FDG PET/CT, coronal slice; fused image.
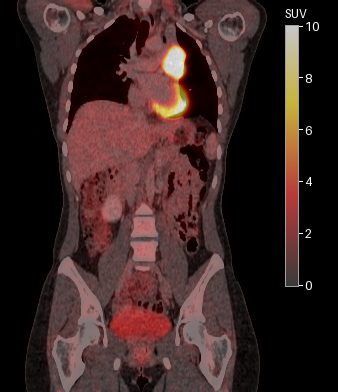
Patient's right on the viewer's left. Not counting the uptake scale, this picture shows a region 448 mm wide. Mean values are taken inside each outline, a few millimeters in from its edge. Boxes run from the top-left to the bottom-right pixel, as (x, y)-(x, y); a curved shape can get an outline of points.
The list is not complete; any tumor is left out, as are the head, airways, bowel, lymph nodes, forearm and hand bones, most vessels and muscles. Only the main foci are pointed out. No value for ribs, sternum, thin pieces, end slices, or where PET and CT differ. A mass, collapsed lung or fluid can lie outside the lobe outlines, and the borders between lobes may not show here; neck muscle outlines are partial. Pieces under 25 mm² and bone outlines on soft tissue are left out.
The plane lies in the middle of the trunk.
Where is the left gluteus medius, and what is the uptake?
At (210, 270)-(230, 329); SUVmean about 0.5.
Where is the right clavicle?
At (94, 8)-(101, 14).
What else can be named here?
Left ribs: (176, 23)-(184, 31) and (196, 39)-(200, 48) and (206, 56)-(209, 65) and (212, 71)-(216, 80) and (217, 88)-(220, 97) and (218, 105)-(221, 113) and (217, 120)-(220, 132) and (217, 146)-(220, 158) and (213, 176)-(216, 187)
Right gluteus medius: (48, 274)-(72, 338); SUVmean about 0.6
Right upper lobe: (76, 17)-(137, 72); SUVmean about 0.5
Left ilium and acetabulum: outline (214, 253) (218, 255) (223, 265) (210, 275) (205, 283) (202, 293) (202, 305) (200, 306) (200, 312) (204, 320) (202, 323) (188, 323) (183, 329) (180, 329) (178, 332) (179, 342) (176, 344) (176, 326) (182, 304) (195, 288) (199, 279) (203, 277) (210, 262) (210, 257); SUVmean about 1.1
Left iliac vein: outline (153, 263) (156, 264) (162, 277) (167, 279) (171, 291) (170, 297) (163, 292) (163, 285) (159, 276) (151, 271) (151, 264); SUVmean about 1.0
Right atrium: (127, 86)-(144, 108); SUVmean about 1.4
Left ventricle: (156, 88)-(176, 110); SUVmean about 2.7
Myocardium: outline (170, 84) (174, 84) (178, 88) (183, 99) (184, 108) (176, 115) (163, 117) (154, 110) (154, 107) (162, 111) (171, 111) (177, 106); SUVmean about 7.5
Left humerus: (218, 11)-(244, 40); SUVmean about 0.5
Urinary bladder: (113, 313)-(170, 335); peak SUV 3.8 in this picture
Stomach: (161, 120)-(195, 147); SUVmean about 1.8
Aorta: (145, 169)-(155, 202) and (145, 38)-(161, 50); SUVmean about 1.4
Portal and splenic vein: (107, 150)-(117, 155) and (156, 159)-(161, 166)
Right iliac vein: outline (130, 257) (132, 259) (131, 269) (124, 279) (119, 292) (115, 293) (116, 285) (123, 273) (123, 268); SUVmean about 1.2
Left scapula: (205, 21)-(211, 29)
Vertebrae (parts of five levels): (138, 0)-(150, 7) and (135, 204)-(150, 213) and (131, 218)-(156, 235) and (131, 242)-(156, 260) and (137, 266)-(146, 269); SUVmean about 1.9
Left upper lobe: (177, 28)-(216, 95); SUVmean about 0.4
Right kidney: (101, 195)-(120, 220); SUVmean about 1.6
Right femur: (52, 323)-(98, 391); SUVmean about 0.6
Left femur: (183, 321)-(230, 391); SUVmean about 0.6
Inferior vena cava: (124, 159)-(137, 205) and (135, 109)-(144, 123); SUVmean about 1.5
Left lower lobe: (190, 86)-(216, 128); SUVmean about 0.4
Right middle lobe: (74, 68)-(129, 89); SUVmean about 0.5
Left iliopsoas: outline (160, 216) (164, 218) (170, 237) (183, 253) (185, 278) (190, 278) (198, 266) (207, 263) (202, 277) (198, 279) (194, 288) (183, 301) (177, 299) (162, 271) (160, 236) (158, 232) (158, 218); SUVmean about 0.7
Right humerus: (43, 4)-(69, 31); SUVmean about 0.7
Spleen: (206, 133)-(216, 158); SUVmean about 1.5
Right gluteus minimus: outline (71, 283) (75, 285) (79, 294) (79, 312) (72, 327) (63, 335) (60, 335) (60, 330) (64, 327) (71, 312) (73, 301) (70, 290); SUVmean about 0.8
Right ilium and acetabulum: outline (65, 257) (69, 257) (78, 275) (94, 294) (100, 306) (101, 320) (106, 334) (106, 346) (102, 342) (101, 334) (94, 327) (81, 325) (78, 322) (81, 314) (81, 298) (76, 283) (65, 273) (58, 273) (60, 263); SUVmean about 1.0
Left inferior pubic (ischiopubic) ramus: (161, 358)-(169, 368)
Left gluteus minimus: (203, 281)-(218, 333); SUVmean about 0.7
Right scapula: (77, 11)-(83, 18)
Right iliopsoas: outline (123, 219) (126, 219) (128, 223) (128, 248) (122, 271) (108, 297) (103, 303) (100, 303) (90, 290) (90, 287) (79, 275) (76, 264) (96, 278) (99, 275) (98, 263) (102, 251) (112, 243); SUVmean about 0.7
Pulmonary artery: (125, 54)-(161, 70); SUVmean about 1.7
Left clavicle: (184, 13)-(192, 20)
Liver: (66, 101)-(174, 190); SUVmean about 1.9
Left atrium: (137, 73)-(169, 104); SUVmean about 1.5
Pancreas: (156, 146)-(178, 164); SUVmean about 1.6
Right inferior pubic (ischiopubic) ramus: (113, 358)-(119, 368)
Right ribs: (104, 21)-(113, 29) and (87, 36)-(92, 42) and (76, 51)-(80, 55) and (71, 64)-(75, 72) and (68, 83)-(72, 91) and (66, 101)-(69, 112) and (63, 120)-(67, 130) and (62, 143)-(66, 155) and (66, 171)-(69, 181)
Right lower lobe: outline (74, 79) (76, 81) (77, 79) (83, 79) (90, 83) (104, 84) (114, 90) (126, 90) (127, 88) (125, 94) (126, 102) (123, 104) (108, 98) (87, 100) (75, 109) (67, 130); SUVmean about 0.5
Increased uptake in the chest, left of the midline, next to the left upper lobe covers (160, 43)-(187, 80) (peak over SUV 10, where the scale ends).